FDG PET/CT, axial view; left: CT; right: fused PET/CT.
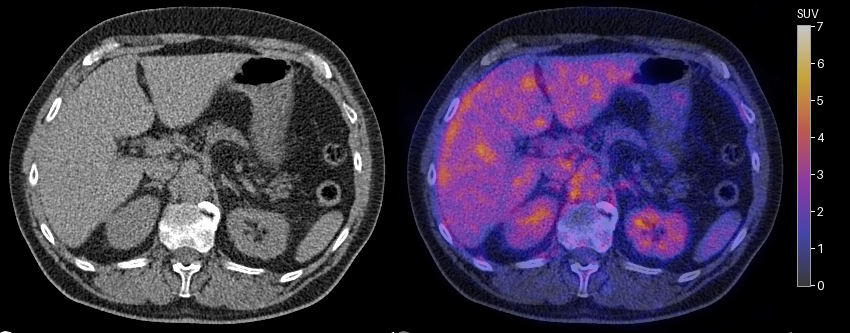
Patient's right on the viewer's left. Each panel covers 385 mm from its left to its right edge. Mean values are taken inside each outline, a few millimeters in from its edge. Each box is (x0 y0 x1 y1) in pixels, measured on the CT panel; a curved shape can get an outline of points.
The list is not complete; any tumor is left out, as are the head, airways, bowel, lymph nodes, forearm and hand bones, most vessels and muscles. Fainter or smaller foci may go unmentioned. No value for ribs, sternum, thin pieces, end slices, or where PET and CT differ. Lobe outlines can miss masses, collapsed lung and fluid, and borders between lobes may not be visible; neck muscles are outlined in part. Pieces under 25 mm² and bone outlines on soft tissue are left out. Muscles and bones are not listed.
Abdomen.
The left adrenal gland is at (222 175 238 194). The right adrenal gland is at (145 181 164 189). Left kidney, (226 207 288 259), SUVmean 3.0, above the liver. Right kidney, (105 195 159 249), SUVmean 3.0, above the liver. The liver is at (39 52 251 246), SUVmean 2.6. Pancreas, (200 120 248 151) and (269 174 290 199) and (249 158 256 165), SUVmean 1.5, below the liver. The spleen is at (296 212 342 262), SUVmean 1.8, below the liver. Stomach, (225 55 293 163), SUVmean 1.1, below the liver. The aorta is at (180 174 210 200), SUVmean 2.6, similar to the liver. Inferior vena cava (146 160 178 180): SUVmean 2.8, similar to the liver. Portal and splenic vein (145 138 175 154) and (240 175 255 193): SUVmean 2.2, below the liver.
Increased uptake in or close to the left kidney lies at (237 219 248 227); peak SUV 5.4 in this picture. Increased uptake in or close to the right kidney lies at (128 211 149 223); peak SUV 4.7 in this picture.
There is increased uptake at (79 144 94 158), (172 187 180 197) and (174 176 180 181) (brightest of these: peak SUV 5.0 in this picture).